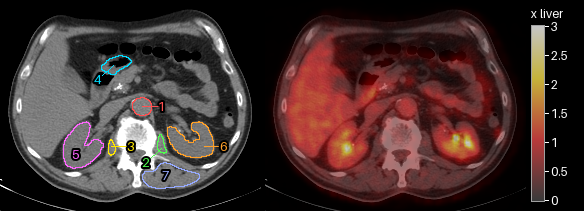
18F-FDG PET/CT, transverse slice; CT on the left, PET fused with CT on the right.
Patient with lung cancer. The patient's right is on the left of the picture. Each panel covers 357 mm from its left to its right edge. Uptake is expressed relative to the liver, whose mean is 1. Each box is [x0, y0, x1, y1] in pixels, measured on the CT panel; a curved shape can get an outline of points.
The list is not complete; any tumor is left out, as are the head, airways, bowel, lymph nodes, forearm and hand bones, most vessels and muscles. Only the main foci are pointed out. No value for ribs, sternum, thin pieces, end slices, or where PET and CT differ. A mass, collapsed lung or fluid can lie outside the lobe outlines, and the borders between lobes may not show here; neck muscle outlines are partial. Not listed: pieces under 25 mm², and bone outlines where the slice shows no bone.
Abdominal level.
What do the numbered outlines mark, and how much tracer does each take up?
1: aorta, about 0.9 x liver
2: left psoas muscle
3: right psoas muscle
4: stomach with its contents
5: right kidney, about 1.4 x liver
6: left kidney, about 1.4 x liver
7: left paraspinal muscles, about 0.4 x liver
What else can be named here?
Gallbladder: [63, 66, 85, 92]; about 0.6 x liver
Liver: [22, 32, 92, 157]; here 1.1 times the whole liver's mean
Pancreas: [110, 65, 144, 89]; about 0.6 x liver
IVC: [99, 100, 122, 120]; about 0.8 x liver
Right paraspinal muscles: [77, 167, 130, 190]; about 0.4 x liver
Vertebrae (parts of two levels): [117, 119, 166, 169] and [124, 160, 147, 186]; about 0.5 x liver
Right ribs: [21, 65, 28, 78] and [17, 98, 20, 112] and [27, 147, 39, 158] and [65, 172, 80, 176]
Left ribs: [224, 62, 232, 73] and [237, 93, 242, 105] and [231, 132, 239, 144] and [202, 162, 217, 168]
On PET there is increased uptake at [188, 135, 193, 144] and [199, 137, 207, 147], in or next to the left kidney (highest among them: peak above the display maximum of 3 x liver). On PET there is increased uptake at [78, 143, 85, 153], in or next to the right kidney (peak above the display maximum of 3 x liver).